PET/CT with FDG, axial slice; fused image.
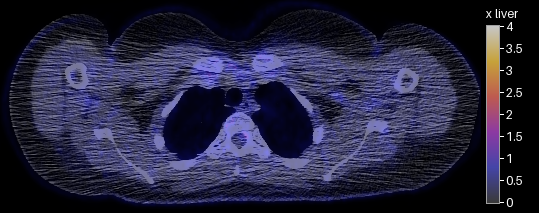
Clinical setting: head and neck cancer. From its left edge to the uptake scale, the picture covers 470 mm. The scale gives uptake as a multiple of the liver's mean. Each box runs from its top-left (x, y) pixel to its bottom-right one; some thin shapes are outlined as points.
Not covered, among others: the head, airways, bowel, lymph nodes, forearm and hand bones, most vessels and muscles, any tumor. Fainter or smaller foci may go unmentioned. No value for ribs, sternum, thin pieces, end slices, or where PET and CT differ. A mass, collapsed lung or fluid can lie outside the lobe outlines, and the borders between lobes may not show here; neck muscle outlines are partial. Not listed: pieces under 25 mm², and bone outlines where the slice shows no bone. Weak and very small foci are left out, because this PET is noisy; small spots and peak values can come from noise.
The slice passes through the chest.
Left upper lobe (251, 84) to (309, 156): mean uptake 0.2 times the liver's. Right upper lobe, (165, 88) to (232, 158), mean uptake 0.2 times the liver's. Left deep back muscles (241, 155) to (270, 179): mean uptake 0.4 times the liver's. Right deep back muscles, (206, 154) to (233, 177), mean uptake 0.4 times the liver's. The left clavicle is at (253, 55) to (283, 71), mean uptake 0.7 times the liver's. Right clavicle, (193, 57) to (222, 72), mean uptake 0.7 times the liver's. Left humerus, (393, 68) to (418, 92), mean uptake 0.4 times the liver's. The right humerus is at (65, 63) to (87, 88), mean uptake 0.4 times the liver's. Left scapula at outline (373, 119) (384, 121) (385, 127) (381, 131) (369, 133) (354, 154) (338, 166) (326, 180) (324, 175) (359, 147) (366, 126). Right scapula: (94, 128) to (114, 143) and (117, 149) to (152, 182). The vertebrae (parts of two levels) are at (224, 112) to (253, 131) and (211, 132) to (267, 157), mean uptake 0.7 times the liver's. Right ribs: (162, 94) to (180, 116) and outline (223, 129) (224, 131) (224, 135) (223, 136) (223, 138) (211, 149) (208, 155) (206, 154) (205, 155) (201, 155) (199, 157) (197, 161) (193, 165) (189, 166) (188, 167) (186, 166) (185, 168) (183, 168) (182, 169) (176, 168) (172, 165) (172, 162) (181, 162) (182, 160) (188, 160) (189, 159) (194, 159) (202, 155) (207, 149) (207, 148) (211, 144) (211, 143) (217, 137) (217, 136) and (155, 135) to (164, 148). Left ribs at (292, 90) to (311, 110) and (313, 128) to (322, 142) and (253, 129) to (270, 153) and (276, 157) to (306, 168).